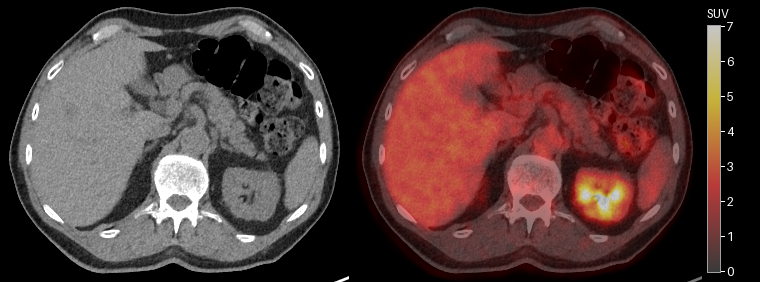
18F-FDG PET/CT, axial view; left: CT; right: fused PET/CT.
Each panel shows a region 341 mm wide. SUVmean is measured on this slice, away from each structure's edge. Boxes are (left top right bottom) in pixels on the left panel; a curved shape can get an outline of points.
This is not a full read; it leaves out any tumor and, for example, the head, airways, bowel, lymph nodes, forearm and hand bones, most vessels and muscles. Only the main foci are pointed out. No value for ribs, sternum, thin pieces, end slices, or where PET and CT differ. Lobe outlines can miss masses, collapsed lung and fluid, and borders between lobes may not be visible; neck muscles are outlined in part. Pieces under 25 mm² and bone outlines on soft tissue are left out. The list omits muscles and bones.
Abdominal level.
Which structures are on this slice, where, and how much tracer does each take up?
Outlined structures:
Left adrenal: (221 142 234 151)
Right adrenal: (139 140 157 161)
Gallbladder: (133 77 148 91)
Left kidney: (222 168 278 219); mean SUV 4.1
Liver: (33 37 163 225); mean SUV 2.6
Pancreas: outline 189,85 215,88 231,100 235,116 245,125 246,138 254,143 255,155 263,154 265,159 236,150 229,139 221,135 209,118 209,99 201,88 193,88 182,99 182,88; mean SUV 1.4
Spleen: (284 136 317 208); mean SUV 1.8
Stomach with its contents: (165 66 189 87); mean SUV 1.0
Aorta: (179 126 209 153); mean SUV 2.1
IVC: (149 123 169 139); mean SUV 2.0
Portal or splenic vein: (165 100 181 115)
Increased uptake in or close to the left kidney lies at (225 182 271 217); peak above the display maximum of SUV 7.